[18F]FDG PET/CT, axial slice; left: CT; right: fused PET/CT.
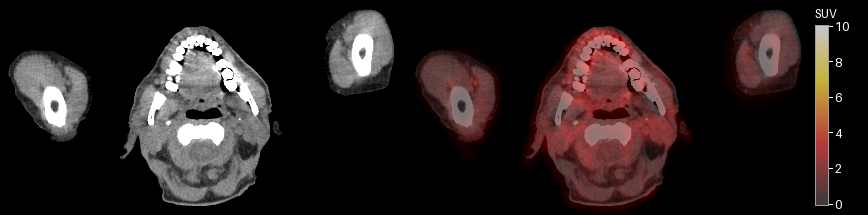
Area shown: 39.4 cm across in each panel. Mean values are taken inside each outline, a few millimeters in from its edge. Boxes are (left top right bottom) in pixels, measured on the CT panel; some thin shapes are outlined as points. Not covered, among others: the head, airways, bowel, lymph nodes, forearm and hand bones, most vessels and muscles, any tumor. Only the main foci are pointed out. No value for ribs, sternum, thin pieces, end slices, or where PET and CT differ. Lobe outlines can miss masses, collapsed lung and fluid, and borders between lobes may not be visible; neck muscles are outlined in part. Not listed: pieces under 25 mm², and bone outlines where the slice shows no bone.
Level of the upper cervical spine.
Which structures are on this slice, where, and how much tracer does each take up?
Structures:
Left humerus: (352 33 372 75); mean SUV 0.7
Right humerus: (43 85 65 126); mean SUV 0.3
Cervical vertebra: (179 123 223 143); mean SUV 1.2